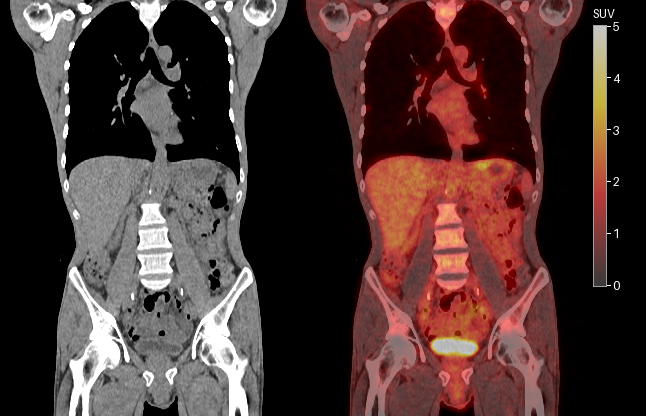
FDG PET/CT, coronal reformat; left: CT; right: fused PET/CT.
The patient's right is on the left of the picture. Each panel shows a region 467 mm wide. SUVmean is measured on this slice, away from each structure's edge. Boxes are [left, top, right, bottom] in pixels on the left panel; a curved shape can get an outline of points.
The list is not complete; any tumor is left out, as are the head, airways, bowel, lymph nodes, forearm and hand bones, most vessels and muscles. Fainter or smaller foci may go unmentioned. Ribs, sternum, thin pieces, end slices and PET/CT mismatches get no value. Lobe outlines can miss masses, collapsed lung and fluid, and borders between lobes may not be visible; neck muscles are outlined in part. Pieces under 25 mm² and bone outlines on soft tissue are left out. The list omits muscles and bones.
The plane lies in the middle of the trunk.
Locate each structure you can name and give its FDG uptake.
| Structure | Location | Uptake |
|---|---|---|
| urinary bladder | [135, 339, 181, 357] | peak above SUV 5, the top of the scale |
| liver | [69, 156, 149, 254] | SUVmean 2.3 |
| left lower lobe | [166, 92, 239, 181] | SUVmean 0.5 |
| right lower lobe | [65, 92, 153, 173] | SUVmean 0.4 |
| right middle lobe | [69, 88, 117, 100] | - |
| left upper lobe | [154, 2, 228, 108] | SUVmean 0.5 |
| right upper lobe | [69, 2, 147, 95] | SUVmean 0.4 |
| pancreas | [176, 180, 195, 200] | SUVmean 2.1 |
| spleen | [225, 172, 235, 198] | SUVmean 1.5 |
| stomach | [173, 159, 216, 188] | SUVmean 2.1 |
| myocardium | [165, 120, 183, 141] | - |
| left atrium | [135, 90, 169, 128] | SUVmean 1.9 |
| aorta | [150, 144, 167, 196] and [158, 47, 171, 59] | SUVmean 1.9 |
| left iliac artery | [178, 275, 179, 282] | - |
| left iliac vein | [170, 277, 179, 288] and [189, 302, 195, 318] | - |
| right iliac vein | [123, 274, 137, 310] | SUVmean 1.9 |
| inferior vena cava | [131, 165, 142, 192] | - |
| pulmonary artery | [166, 69, 179, 80] and [135, 81, 149, 87] and [123, 84, 129, 89] | SUVmean 1.8 |